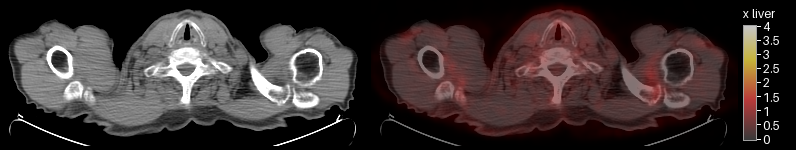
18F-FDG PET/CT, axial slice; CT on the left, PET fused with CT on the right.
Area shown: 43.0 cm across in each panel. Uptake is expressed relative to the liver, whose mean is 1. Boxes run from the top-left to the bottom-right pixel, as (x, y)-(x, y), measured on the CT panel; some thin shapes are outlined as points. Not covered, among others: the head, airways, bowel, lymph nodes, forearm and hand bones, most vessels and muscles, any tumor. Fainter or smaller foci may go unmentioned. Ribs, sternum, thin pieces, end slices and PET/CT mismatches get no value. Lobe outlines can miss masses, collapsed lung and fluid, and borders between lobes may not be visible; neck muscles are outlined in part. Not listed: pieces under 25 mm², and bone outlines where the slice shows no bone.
Lower neck and top of the chest.
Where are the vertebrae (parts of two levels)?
At (171, 48)-(198, 62) and outline (171, 59) (179, 63) (175, 68) (184, 77) (194, 72) (196, 66) (193, 62) (197, 59) (205, 65) (214, 65) (217, 72) (200, 75) (190, 88) (188, 102) (184, 103) (181, 101) (183, 86) (176, 77) (154, 75) (158, 67) (168, 66).
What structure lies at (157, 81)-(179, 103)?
Right paraspinal muscles, about 0.3 x liver.
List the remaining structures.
Left paraspinal muscles: (194, 81)-(214, 102); about 0.3 x liver
Left scapula: (291, 83)-(317, 106)
Left humerus: (290, 48)-(322, 87); about 0.1 x liver
Right clavicle: (85, 92)-(92, 98)
Right rib: (145, 65)-(156, 75)
Right scapula: (65, 81)-(81, 98)
Left clavicle: (253, 71)-(291, 104); about 0.5 x liver
Left rib: (208, 59)-(230, 72)
Right humerus: (46, 45)-(72, 78); about 0.2 x liver